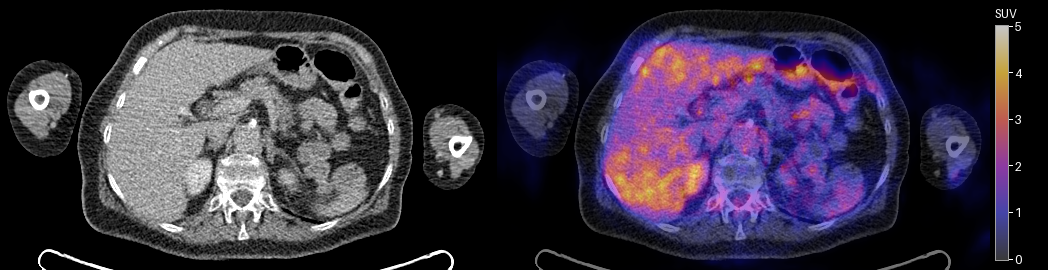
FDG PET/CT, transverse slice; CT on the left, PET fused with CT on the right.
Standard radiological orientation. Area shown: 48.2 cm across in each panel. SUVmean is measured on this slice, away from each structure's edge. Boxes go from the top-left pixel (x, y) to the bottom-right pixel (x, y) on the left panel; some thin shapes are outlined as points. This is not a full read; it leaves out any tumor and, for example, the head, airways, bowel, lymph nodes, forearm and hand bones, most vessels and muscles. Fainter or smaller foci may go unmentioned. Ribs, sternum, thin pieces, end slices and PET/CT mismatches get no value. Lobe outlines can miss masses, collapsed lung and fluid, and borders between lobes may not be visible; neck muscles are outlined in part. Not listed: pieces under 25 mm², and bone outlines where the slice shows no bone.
Abdomen.
[{"structure": "left adrenal gland", "location": "(266, 136) to (285, 161)"}, {"structure": "right adrenal gland", "location": "(206, 142) to (222, 150)"}, {"structure": "left kidney", "location": "(278, 168) to (297, 190)"}, {"structure": "right kidney", "location": "(183, 157) to (211, 195)", "uptake": "SUVmean 3.2"}, {"structure": "liver", "location": "(109, 39) to (271, 219)", "uptake": "SUVmean 2.4"}, {"structure": "pancreas", "location": "outline (260, 76) (265, 77) (269, 85) (274, 85) (291, 106) (291, 118) (285, 120) (285, 130) (281, 129) (281, 120) (276, 116) (275, 102) (268, 96) (252, 99) (245, 95) (232, 96) (244, 80)", "uptake": "SUVmean 1.4"}, {"structure": "spleen", "location": "(318, 190) to (365, 215)", "uptake": "SUVmean 1.7"}, {"structure": "stomach", "location": "(252, 43) to (315, 89)", "uptake": "SUVmean 1.9; within 1 cm of its outline or inside it: peak SUV 4.4 in this picture"}, {"structure": "aorta", "location": "(233, 123) to (259, 150)", "uptake": "SUVmean 1.8"}, {"structure": "inferior vena cava", "location": "(207, 117) to (234, 141)", "uptake": "SUVmean 1.8"}, {"structure": "portal and splenic vein", "location": "(213, 96) to (251, 115) and (263, 97) to (277, 129)", "uptake": "SUVmean 1.6"}, {"structure": "left deep back muscles", "location": "(250, 214) to (303, 238)", "uptake": "SUVmean 0.5"}, {"structure": "right deep back muscles", "location": "(189, 214) to (237, 239)", "uptake": "SUVmean 0.5"}, {"structure": "left humerus", "location": "(449, 136) to (471, 157)", "uptake": "SUVmean 0.5"}, {"structure": "right humerus", "location": "(29, 89) to (49, 110)", "uptake": "SUVmean 0.4"}, {"structure": "vertebrae (parts of three levels)", "location": "(221, 154) to (259, 164) and (218, 177) to (265, 221) and (238, 225) to (248, 239)", "uptake": "SUVmean 1.5"}, {"structure": "right ribs", "location": "(133, 57) to (145, 73) and (116, 94) to (125, 105) and (104, 123) to (111, 141) and (109, 174) to (122, 196) and (209, 196) to (223, 211) and (159, 223) to (182, 230)"}, {"structure": "left ribs", "location": "(380, 94) to (386, 107) and (387, 119) to (392, 132) and (380, 163) to (391, 187) and (260, 191) to (279, 210) and (313, 220) to (337, 229)"}]